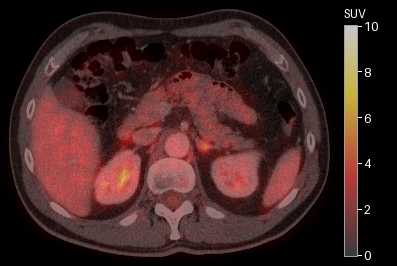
18F-FDG PET/CT, axial view; fused image.
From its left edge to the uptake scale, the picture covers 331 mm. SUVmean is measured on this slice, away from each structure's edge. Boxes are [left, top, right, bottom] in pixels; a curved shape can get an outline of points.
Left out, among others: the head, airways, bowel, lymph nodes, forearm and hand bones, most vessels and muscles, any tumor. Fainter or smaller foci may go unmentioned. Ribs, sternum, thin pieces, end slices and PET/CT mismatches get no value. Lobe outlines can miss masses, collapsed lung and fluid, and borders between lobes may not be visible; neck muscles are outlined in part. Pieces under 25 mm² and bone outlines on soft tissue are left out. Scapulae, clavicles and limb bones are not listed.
Abdominal level.
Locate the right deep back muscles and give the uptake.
At [97, 217, 167, 244]; SUVmean about 0.8.
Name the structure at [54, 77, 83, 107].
Gallbladder, SUVmean about 1.1.
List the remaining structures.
Left ribs: [275, 55, 287, 70] and [297, 89, 305, 107] and [308, 134, 314, 150] and [280, 190, 296, 207] and [206, 208, 222, 216]
Vertebrae (parts of two levels): [148, 159, 193, 179] and [183, 202, 191, 210] and [155, 203, 162, 212] and outline 183,205 190,212 181,215 177,220 176,230 179,236 174,239 171,238 171,225 165,216 157,213 157,210 164,207 173,213
Right kidney: [95, 151, 140, 204]; SUVmean about 3.6
Aorta: [165, 133, 188, 156]; SUVmean about 2.6
Spleen: [263, 148, 301, 206]; SUVmean about 2.4
Liver: [31, 85, 102, 216]; SUVmean about 2.6
Pancreas: outline 181,94 197,97 206,111 213,111 220,125 230,128 243,139 253,139 256,144 247,149 232,149 203,138 195,124 194,114 183,102 and [132, 88, 171, 124]; SUVmean about 1.8
Right ribs: [44, 59, 57, 73] and [27, 100, 34, 118] and [24, 150, 33, 170] and [51, 203, 68, 216] and [121, 214, 136, 224]
Inferior vena cava: [132, 128, 157, 144]; SUVmean about 1.8
Portal and splenic vein: [158, 102, 171, 116]
Left deep back muscles: [181, 213, 261, 241]; SUVmean about 0.7
Left kidney: [212, 154, 256, 196]; SUVmean about 2.6
Left adrenal gland: [195, 137, 219, 152]
Increased uptake in or close to the right kidney lies at [102, 179, 107, 191] and [115, 166, 131, 189]; brightest of these: peak SUV 5.7 in this picture.